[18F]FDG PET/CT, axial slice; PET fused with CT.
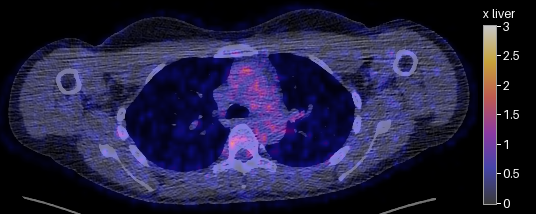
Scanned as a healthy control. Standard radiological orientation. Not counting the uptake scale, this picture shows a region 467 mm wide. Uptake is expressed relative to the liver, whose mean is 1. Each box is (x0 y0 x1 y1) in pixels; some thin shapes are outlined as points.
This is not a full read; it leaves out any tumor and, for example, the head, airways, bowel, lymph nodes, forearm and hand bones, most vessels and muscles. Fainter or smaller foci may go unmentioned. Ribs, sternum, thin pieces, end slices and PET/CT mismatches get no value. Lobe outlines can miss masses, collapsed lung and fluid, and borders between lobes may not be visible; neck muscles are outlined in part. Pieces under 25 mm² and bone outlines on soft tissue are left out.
Chest.
Anatomy and uptake:
Left lower lobe: (267 140 332 166); mean uptake 0.4 times the liver's
Right lower lobe: (158 148 220 170)
Left upper lobe: (270 54 354 152); mean uptake 0.3 times the liver's
Right upper lobe: (126 59 231 162); mean uptake 0.3 times the liver's
Aorta: (232 67 285 143); mean uptake 0.9 times the liver's
Left deep back muscles: (248 169 281 188); mean uptake 0.4 times the liver's
Right deep back muscles: (206 169 241 188); mean uptake 0.3 times the liver's
Left humerus: (393 49 417 76); mean uptake 0.3 times the liver's
Right humerus: (56 68 81 94); mean uptake 0.3 times the liver's
Left scapula: outline 383,120 389,120 388,129 375,138 370,149 358,165 340,179 340,176 352,168 365,154 378,123
Right scapula: outline 101,144 111,146 125,168 137,179 148,185 151,190 136,181 116,159 105,156 100,150 99,146
Sternum: (214 44 257 57)
Vertebra: (214 125 276 173); mean uptake 0.9 times the liver's
Right ribs: (146 65 164 82) and (117 108 125 121) and (118 126 127 139) and (131 146 147 165)
Left ribs: (309 57 331 73) and (352 92 361 107) and (352 117 361 133) and (331 146 348 164)